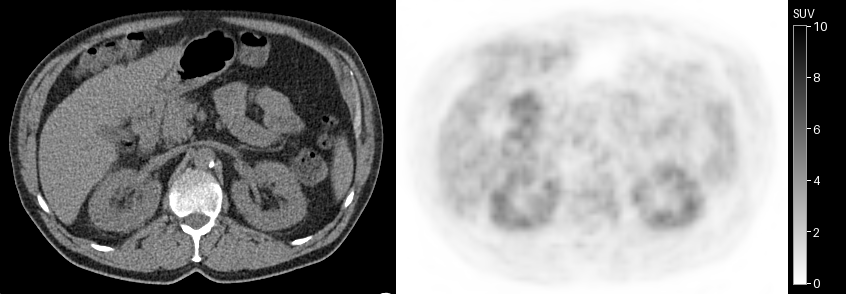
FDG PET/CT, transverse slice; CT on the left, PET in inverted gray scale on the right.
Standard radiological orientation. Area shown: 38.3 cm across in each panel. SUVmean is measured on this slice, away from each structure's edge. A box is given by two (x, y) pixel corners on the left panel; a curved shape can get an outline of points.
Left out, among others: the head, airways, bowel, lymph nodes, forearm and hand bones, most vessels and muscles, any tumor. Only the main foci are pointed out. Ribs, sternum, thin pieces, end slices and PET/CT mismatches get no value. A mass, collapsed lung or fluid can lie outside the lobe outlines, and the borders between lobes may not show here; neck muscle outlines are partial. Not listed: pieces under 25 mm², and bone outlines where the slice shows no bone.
Abdominal level.
Gallbladder at (98, 126)-(120, 139). Left kidney (232, 160)-(306, 230): mean SUV 3.6. Right kidney, (89, 169)-(160, 230), mean SUV 3.7. Liver outline (172, 46) (182, 46) (182, 50) (172, 67) (158, 80) (148, 105) (133, 88) (110, 99) (108, 104) (112, 116) (119, 124) (115, 127) (102, 125) (97, 133) (112, 140) (117, 158) (89, 189) (75, 218) (69, 224) (62, 222) (50, 207) (39, 179) (39, 139) (49, 115) (76, 88) (104, 69) (126, 66) (158, 49): mean SUV 2.2. Pancreas (161, 97)-(191, 141): mean SUV 1.7. Spleen at (332, 139)-(352, 198). The stomach with its contents is at (149, 29)-(237, 110), mean SUV 0.4; within 1 cm of its outline or inside it: SUV up to 4.7 here. Aorta (193, 148)-(214, 167): mean SUV 2.1. The IVC is at (167, 148)-(180, 156). Left paraspinal muscles (203, 231)-(282, 268): mean SUV 0.9. The right paraspinal muscles are at (116, 232)-(191, 267), mean SUV 0.9. Vertebra (170, 185)-(222, 219) and outline (210, 222) (212, 222) (212, 225) (209, 230) (198, 237) (197, 255) (200, 259) (193, 261) (195, 242) (193, 237) (183, 230) (183, 226) (188, 226) (195, 231): mean SUV 2.6. Right ribs: (38, 195)-(48, 211) and (92, 245)-(111, 250). The left ribs are at (346, 191)-(352, 205) and (293, 236)-(311, 244).
On PET there is increased uptake at (260, 214)-(275, 222), (269, 171)-(274, 176) and (287, 197)-(300, 216), in or next to the left kidney (brightest of these: SUV up to 5.2 here). Increased uptake in or close to the right kidney lies at (97, 192)-(110, 221), (119, 218)-(134, 226) and (150, 182)-(155, 189); brightest of these: SUV up to 4.9 here.
A focus of increased uptake lies at the edge of the gallbladder, at (117, 130)-(126, 138); SUV up to 4.4 here.
There is increased uptake at (115, 95)-(131, 111) and (126, 115)-(136, 125) (brightest of these: SUV up to 5.0 here).